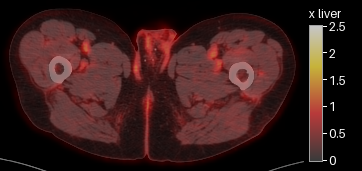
FDG PET/CT, axial slice; fused image.
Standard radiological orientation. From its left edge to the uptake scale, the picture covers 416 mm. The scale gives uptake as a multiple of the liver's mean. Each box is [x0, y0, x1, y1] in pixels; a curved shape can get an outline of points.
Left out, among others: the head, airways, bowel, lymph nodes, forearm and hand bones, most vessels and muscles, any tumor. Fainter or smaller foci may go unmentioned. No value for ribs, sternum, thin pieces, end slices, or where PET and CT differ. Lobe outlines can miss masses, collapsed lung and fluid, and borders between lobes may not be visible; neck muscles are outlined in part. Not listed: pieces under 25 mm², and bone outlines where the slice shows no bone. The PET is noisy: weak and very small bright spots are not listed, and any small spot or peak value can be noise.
Level of the upper thighs, below the pelvic bones.
Structures:
- Left gluteus maximus: [182, 100, 249, 142]; mean uptake 0.4 times the liver's
- Right gluteus maximus: [51, 95, 114, 140]; mean uptake 0.3 times the liver's
- Left femur: [229, 61, 253, 90]; mean uptake 0.4 times the liver's
- Right femur: [49, 56, 71, 83]; mean uptake 0.3 times the liver's